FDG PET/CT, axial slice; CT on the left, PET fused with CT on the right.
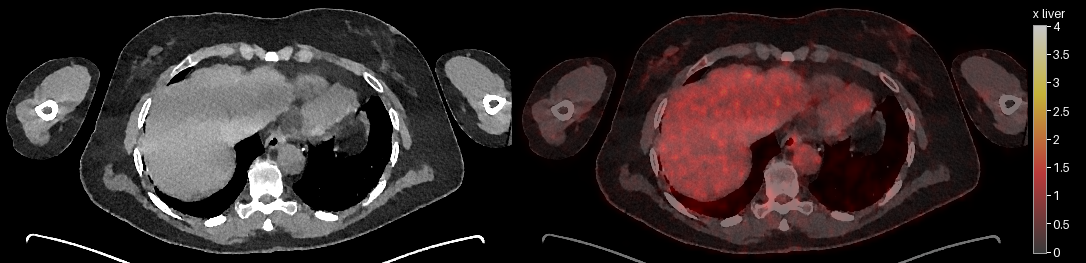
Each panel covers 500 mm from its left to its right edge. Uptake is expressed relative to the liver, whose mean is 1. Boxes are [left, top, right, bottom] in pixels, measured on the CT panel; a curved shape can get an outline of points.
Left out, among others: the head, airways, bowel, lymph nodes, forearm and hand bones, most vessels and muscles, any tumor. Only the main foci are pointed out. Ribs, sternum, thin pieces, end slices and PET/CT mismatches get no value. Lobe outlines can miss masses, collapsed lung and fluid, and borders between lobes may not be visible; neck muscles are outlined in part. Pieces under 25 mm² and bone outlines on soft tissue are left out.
Lower chest and upper abdomen.
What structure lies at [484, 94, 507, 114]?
Left humerus, about 0.1 x liver.
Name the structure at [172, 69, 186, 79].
Middle lobe of the right lung.
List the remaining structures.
Left paraspinal muscles: [272, 212, 323, 234]; about 0.2 x liver
IVC: [235, 120, 260, 137]; about 1.1 x liver
Right paraspinal muscles: [214, 213, 262, 238]; about 0.3 x liver
Sternum: [263, 52, 279, 60]
Left ribs: [365, 73, 382, 91] and [389, 109, 397, 129] and [391, 142, 397, 166] and [363, 181, 385, 205] and [314, 212, 338, 220]
Right humerus: [34, 100, 57, 120]; about 0.2 x liver
Right ribs: [172, 56, 196, 74] and [138, 98, 150, 128] and [134, 149, 142, 175] and [149, 193, 180, 218] and [201, 215, 227, 226]
Lower lobe of the left lung: [293, 97, 392, 211]; about 0.2 x liver
Lower lobe of the right lung: outline 253,137 260,137 263,151 252,158 244,171 241,190 217,216 181,213 156,193 179,204 198,204 220,194 238,171 238,144; about 0.3 x liver
Heart muscle: [301, 86, 357, 135]
Right ventricle: [295, 75, 328, 98]
Aorta: [278, 144, 304, 173]; about 0.8 x liver
Vertebrae (parts of two levels): [238, 162, 296, 217] and [263, 218, 271, 229]; about 0.4 x liver
Liver: [143, 65, 298, 202]; mean uptake on this slice 1.0 times the whole liver's mean